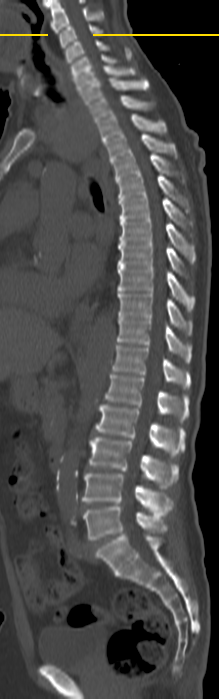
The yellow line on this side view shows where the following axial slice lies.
Level: C3.
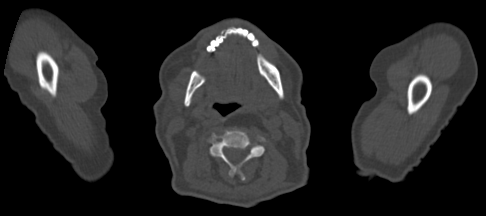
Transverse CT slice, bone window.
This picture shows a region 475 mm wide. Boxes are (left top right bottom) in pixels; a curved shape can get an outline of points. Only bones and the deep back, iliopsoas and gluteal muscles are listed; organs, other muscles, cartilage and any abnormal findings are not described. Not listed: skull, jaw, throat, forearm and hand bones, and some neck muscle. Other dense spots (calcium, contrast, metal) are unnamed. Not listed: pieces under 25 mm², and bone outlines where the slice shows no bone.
C3 at outline 234,130 245,133 250,142 243,148 222,147 222,154 234,166 243,161 252,147 263,147 262,154 242,162 239,169 243,180 236,172 229,175 231,167 228,162 211,154 209,138 212,133 220,136 and (257 136 265 141). Left humerus: (407 73 432 115). The right humerus is at (36 50 58 97).